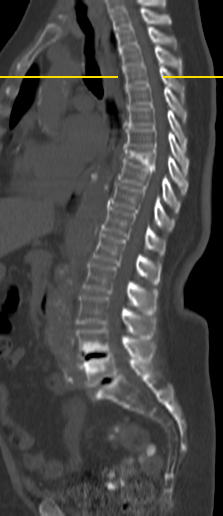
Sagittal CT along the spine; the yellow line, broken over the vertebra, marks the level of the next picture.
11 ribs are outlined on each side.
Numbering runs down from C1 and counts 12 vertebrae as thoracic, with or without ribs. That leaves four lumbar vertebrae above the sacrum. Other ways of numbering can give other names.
The slice is at T4.
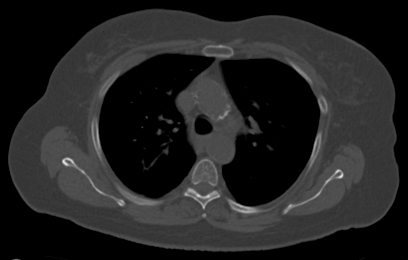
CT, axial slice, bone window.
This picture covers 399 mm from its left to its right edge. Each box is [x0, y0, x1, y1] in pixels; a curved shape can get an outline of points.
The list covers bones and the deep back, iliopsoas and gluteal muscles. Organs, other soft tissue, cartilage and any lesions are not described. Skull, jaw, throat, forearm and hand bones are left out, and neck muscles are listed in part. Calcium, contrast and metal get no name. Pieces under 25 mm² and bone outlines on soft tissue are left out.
| Structure | Location |
|---|---|
| T4 vertebra | [192, 159, 217, 185] and [184, 189, 219, 208] |
| left 3rd rib | [291, 62, 311, 84] |
| left 4th rib | [318, 95, 327, 113] |
| left 5th rib | [222, 194, 268, 212] and [306, 132, 320, 173] |
| right 3rd rib | [100, 74, 117, 98] |
| right 4th rib | [92, 119, 102, 161] |
| right 5th rib | [118, 188, 157, 204] |
| sternum | [203, 45, 232, 57] |
| left scapula | [284, 169, 343, 212] |
| right scapula | outline 65,157 72,159 98,189 122,199 124,204 120,205 112,198 98,192 80,171 63,164 62,159 |
| left deep back muscles | [208, 202, 234, 221] |
| right deep back muscles | [168, 199, 199, 218] |